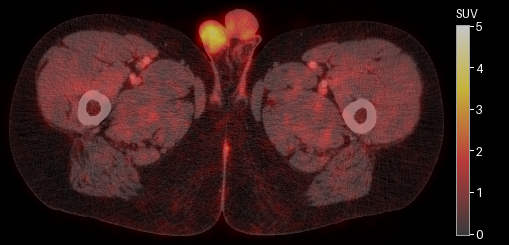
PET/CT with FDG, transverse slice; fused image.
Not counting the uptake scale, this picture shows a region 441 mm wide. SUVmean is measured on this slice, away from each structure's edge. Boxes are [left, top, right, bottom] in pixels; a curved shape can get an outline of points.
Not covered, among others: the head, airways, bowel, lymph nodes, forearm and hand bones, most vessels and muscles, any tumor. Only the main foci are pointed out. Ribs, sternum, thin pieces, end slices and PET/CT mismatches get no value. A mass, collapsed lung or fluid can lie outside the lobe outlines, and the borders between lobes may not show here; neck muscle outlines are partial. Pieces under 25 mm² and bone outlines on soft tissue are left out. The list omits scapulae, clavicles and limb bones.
Level of the upper thighs, below the pelvic bones.
Left gluteus maximus [319, 146, 368, 199]: SUVmean about 0.6. Right gluteus maximus [77, 142, 134, 192]: SUVmean about 0.5.